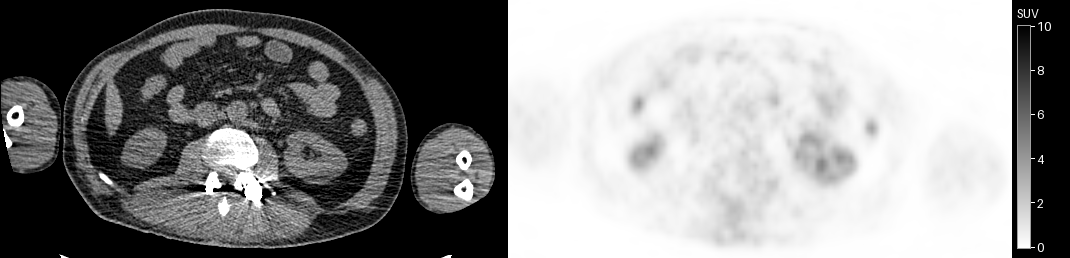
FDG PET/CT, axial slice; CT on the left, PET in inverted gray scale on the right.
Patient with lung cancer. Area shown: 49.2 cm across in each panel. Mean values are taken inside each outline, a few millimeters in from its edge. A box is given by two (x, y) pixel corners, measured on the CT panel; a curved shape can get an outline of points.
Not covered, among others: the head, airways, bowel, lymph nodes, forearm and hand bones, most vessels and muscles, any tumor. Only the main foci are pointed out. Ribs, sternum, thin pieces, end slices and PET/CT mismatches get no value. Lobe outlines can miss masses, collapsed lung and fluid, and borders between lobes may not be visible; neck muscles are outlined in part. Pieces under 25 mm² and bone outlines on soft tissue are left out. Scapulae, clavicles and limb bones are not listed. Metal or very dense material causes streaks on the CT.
Abdomen.
Outlined structures:
Left kidney: (284, 131)-(347, 183); SUVmean 2.9
Right kidney: (121, 128)-(166, 167); SUVmean 2.6
Liver: (104, 80)-(122, 133)
Aorta: (226, 100)-(247, 121); SUVmean 1.5
Inferior vena cava: (198, 111)-(220, 126)
Left deep back muscles: (232, 197)-(307, 236); SUVmean 0.8
Right deep back muscles: (134, 193)-(217, 233); SUVmean 0.7
Left psoas: (257, 139)-(276, 175); SUVmean 0.5
Right psoas: (178, 140)-(200, 176); SUVmean 0.6
Vertebrae (parts of two levels): (207, 129)-(255, 169) and (206, 172)-(215, 183) and (238, 172)-(248, 183) and (209, 179)-(220, 192) and (235, 179)-(241, 189) and (219, 199)-(228, 214); SUVmean 1.3
Right rib: (100, 173)-(110, 183)
On PET there is increased uptake at (309, 159)-(317, 170), in or next to the left kidney (peak SUV 4.7 in this picture). On PET there is increased uptake at (139, 147)-(144, 153), in or next to the right kidney (peak SUV 4.3 in this picture).